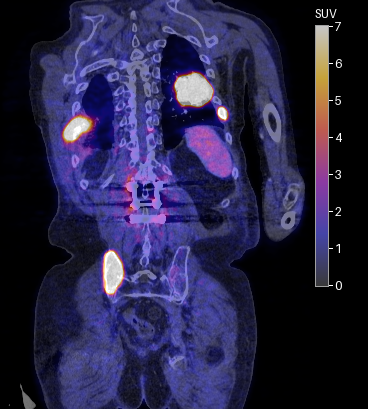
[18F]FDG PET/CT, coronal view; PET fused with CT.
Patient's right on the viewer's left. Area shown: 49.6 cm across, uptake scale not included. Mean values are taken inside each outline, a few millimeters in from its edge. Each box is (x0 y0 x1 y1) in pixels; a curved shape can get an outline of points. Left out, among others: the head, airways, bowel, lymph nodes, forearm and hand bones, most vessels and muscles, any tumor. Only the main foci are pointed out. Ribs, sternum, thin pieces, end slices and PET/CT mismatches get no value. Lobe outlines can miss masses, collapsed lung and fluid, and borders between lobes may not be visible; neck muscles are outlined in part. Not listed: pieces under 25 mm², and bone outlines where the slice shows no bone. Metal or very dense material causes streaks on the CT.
The plane lies in the back part of the trunk.
| Structure | Location | Uptake |
|---|---|---|
| liver | (82 151 88 155) | - |
| left lower lobe | outline 164,101 167,108 168,103 172,105 169,109 171,114 175,109 179,108 181,110 178,114 180,116 187,114 190,110 189,108 187,109 188,106 190,109 191,107 205,109 202,112 204,114 209,109 211,111 213,109 213,113 222,126 193,122 193,124 180,130 179,140 175,145 166,148 164,145 164,129 162,127 162,103 and (160 58 190 74) and (190 67 203 73) and (202 104 208 107) and (165 88 168 96) | SUVmean about 0.4 |
| right lower lobe | (82 76 114 125) | SUVmean about 1.1 |
| left upper lobe | (162 34 203 71) | SUVmean about 0.6 |
| spleen | (185 125 231 177) | SUVmean about 2.5 |
| left deep back muscles | (151 194 188 261) and (137 12 155 45) | SUVmean about 1.3 |
| right deep back muscles | (94 189 141 272) and (112 21 131 58) and (117 159 133 182) | SUVmean about 1.3 |
| left gluteus maximus | (167 275 235 408) | SUVmean about 1.0 |
| right gluteus maximus | (63 261 122 407) | SUVmean about 0.9 |
| left gluteus medius | (189 255 203 285) | SUVmean about 1.0 |
| left ilium | (168 245 189 302) | SUVmean about 1.5 |
| left ischium | (169 355 182 365) | - |
| right ilium | (103 249 121 295) | no mean, as the focus overlaps it |
| sacrum | (112 270 170 302) | SUVmean about 1.0 |
| left humerus | (263 103 280 142) | SUVmean about 0.4 |
| left scapula | outline 173,0 177,0 176,9 196,19 205,36 214,35 217,39 216,43 207,47 200,27 191,18 175,12 169,7 168,4 | SUVmean about 1.0 |
| right scapula | outline 87,16 100,16 101,19 96,24 91,37 81,44 76,53 76,65 73,71 75,83 65,84 63,82 64,75 71,73 76,64 75,53 77,47 92,32 93,24 | SUVmean about 1.0 |
| vertebrae (parts of 15 levels) | (131 11 135 18) and (132 23 136 30) and (132 35 138 47) and (146 41 155 50) and (131 48 142 60) and (114 57 152 73) and (140 71 150 80) and (119 74 135 88) and (143 83 149 95) and (122 87 135 101) and (145 100 151 112) and (124 101 135 118) and (124 116 136 135) and (146 117 152 129) and (146 133 155 148) and (126 134 138 157) and (135 151 159 178) and (129 158 137 167) and (153 174 156 178) and (142 189 147 197) and (142 220 149 236) and (142 238 150 252) and (140 254 148 265) | SUVmean about 1.2 |
| right ribs | outline 102,59 112,59 113,61 81,75 82,70 86,66 and (106 72 118 81) and (76 83 87 92) and (114 86 123 95) and (73 101 79 113) and (116 101 123 109) and (120 116 125 125) and (73 126 80 137) and (120 138 125 145) and (72 154 78 165) and (101 174 113 187) and (81 179 87 188) | - |
| left ribs | (163 27 177 33) and (184 36 199 45) and (156 39 165 47) and (153 54 159 62) and (199 55 208 63) and (152 67 159 77) and (206 69 213 77) and (151 82 157 93) and (212 96 219 103) and (152 99 158 108) and (217 108 224 118) and (153 114 158 125) and (225 133 230 142) and (156 134 160 143) and (163 166 170 173) and (232 168 236 177) and (221 198 228 205) | - |
An area of increased uptake lies in the chest, left of the midline, next to the left lower lobe, covering (172 71 213 107); peak over SUV 7, where the scale ends. Focal uptake at the edge of a left rib, at (216 106 227 120): peak over SUV 7, where the scale ends. There is a focus of increased uptake in the chest, right of the midline, next to the right lower lobe (peak over SUV 7, where the scale ends), at (62 113 95 142). Increased uptake at the edge of the right ilium covers (103 250 123 294) (peak over SUV 7, where the scale ends).